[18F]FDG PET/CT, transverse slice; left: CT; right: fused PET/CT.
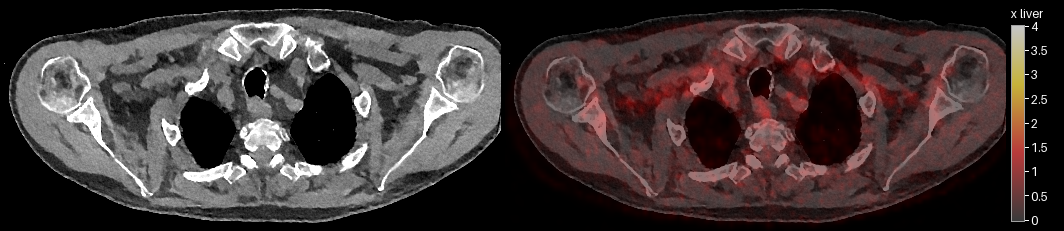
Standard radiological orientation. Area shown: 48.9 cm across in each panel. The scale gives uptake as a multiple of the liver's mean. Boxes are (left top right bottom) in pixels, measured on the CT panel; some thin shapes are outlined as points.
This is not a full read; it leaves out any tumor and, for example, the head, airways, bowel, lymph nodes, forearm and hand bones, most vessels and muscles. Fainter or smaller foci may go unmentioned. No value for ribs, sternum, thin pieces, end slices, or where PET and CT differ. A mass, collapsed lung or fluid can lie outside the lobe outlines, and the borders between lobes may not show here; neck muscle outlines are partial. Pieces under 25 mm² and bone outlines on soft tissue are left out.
Level of the thoracic inlet.
Outlined structures:
Left upper lobe: (290 71 356 165); mean uptake 0.2 times the liver's
Right upper lobe: (179 96 237 168); mean uptake 0.2 times the liver's
Left deep back muscles: (267 172 300 199); mean uptake 0.4 times the liver's
Right deep back muscles: (226 174 259 200); mean uptake 0.4 times the liver's
Left clavicle: (281 34 298 56)
Right clavicle: (218 36 240 59); mean uptake 0.5 times the liver's
Left humerus: (437 45 482 102); mean uptake 0.1 times the liver's
Right humerus: (39 56 89 113); mean uptake 0.2 times the liver's
Left scapula: outline 433,88 455,100 455,109 443,113 430,125 425,138 393,169 380,190 388,171 422,138 425,105; mean uptake 0.4 times the liver's
Right scapula: outline 87,96 91,97 100,114 101,141 143,183 149,195 142,195 138,183 98,144 86,125 67,119 67,114; mean uptake 0.6 times the liver's
Sternum: (226 22 291 50)
Vertebrae (parts of three levels): (249 118 279 128) and (244 131 280 151) and (241 155 254 165) and (270 155 282 164) and (281 165 299 179) and (227 166 245 182); mean uptake 0.5 times the liver's
Right ribs: (186 68 208 94) and (163 118 180 145) and (241 128 246 135) and (183 162 233 181)
Left ribs: (305 37 329 71) and (354 91 369 116) and (281 131 286 138) and (343 143 366 170) and (293 162 319 175)